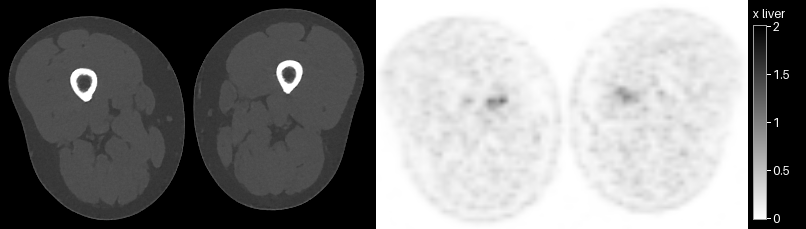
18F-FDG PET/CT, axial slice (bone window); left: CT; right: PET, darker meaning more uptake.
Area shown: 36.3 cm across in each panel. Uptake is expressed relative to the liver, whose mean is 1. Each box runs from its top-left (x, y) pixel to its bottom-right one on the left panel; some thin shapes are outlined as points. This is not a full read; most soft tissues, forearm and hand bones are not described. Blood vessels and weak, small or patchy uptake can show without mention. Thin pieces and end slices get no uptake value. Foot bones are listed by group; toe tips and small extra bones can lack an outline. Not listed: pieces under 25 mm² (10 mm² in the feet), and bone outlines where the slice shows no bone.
Thighs.
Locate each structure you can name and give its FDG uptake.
| Structure | Location | Uptake |
|---|---|---|
| left femur | (276, 58) to (304, 92) | mean uptake 0.1 times the liver's |
| right femur | (70, 65) to (98, 101) | mean uptake 0.1 times the liver's |